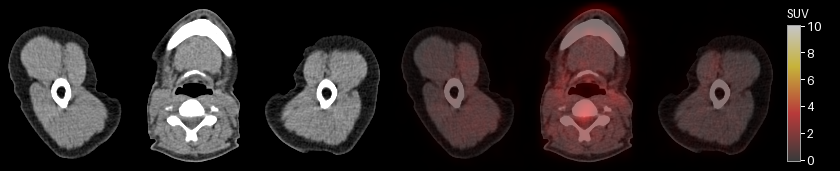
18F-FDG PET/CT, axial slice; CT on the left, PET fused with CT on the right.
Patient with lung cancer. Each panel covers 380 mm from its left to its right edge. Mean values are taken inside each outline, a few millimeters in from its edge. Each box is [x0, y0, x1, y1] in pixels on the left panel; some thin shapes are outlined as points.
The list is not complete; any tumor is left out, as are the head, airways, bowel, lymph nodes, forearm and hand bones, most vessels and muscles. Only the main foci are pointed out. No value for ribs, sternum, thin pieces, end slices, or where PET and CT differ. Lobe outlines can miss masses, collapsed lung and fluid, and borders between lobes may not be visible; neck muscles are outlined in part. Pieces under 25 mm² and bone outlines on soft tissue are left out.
Level of the middle cervical spine.
| Structure | Location | Uptake |
|---|---|---|
| left humerus | [317, 79, 336, 108] | SUVmean about 0.6 |
| right humerus | [51, 78, 70, 107] | SUVmean about 0.6 |
| cervical vertebra | [181, 100, 203, 116] and outline 170,117 178,118 187,129 194,129 207,117 215,117 215,122 204,123 199,126 195,132 197,139 187,140 185,139 187,130 180,123 171,125 167,120 | SUVmean about 2.4 |